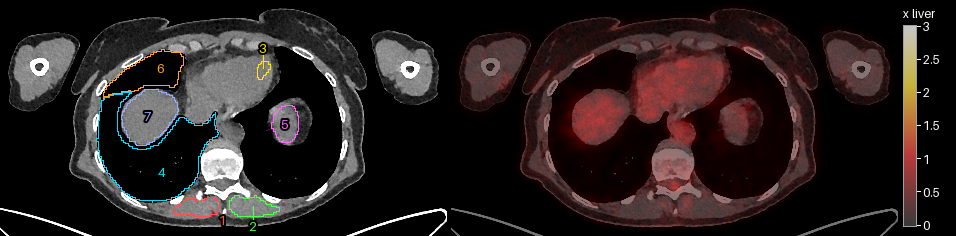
[18F]FDG PET/CT, axial slice; left: CT; right: fused PET/CT.
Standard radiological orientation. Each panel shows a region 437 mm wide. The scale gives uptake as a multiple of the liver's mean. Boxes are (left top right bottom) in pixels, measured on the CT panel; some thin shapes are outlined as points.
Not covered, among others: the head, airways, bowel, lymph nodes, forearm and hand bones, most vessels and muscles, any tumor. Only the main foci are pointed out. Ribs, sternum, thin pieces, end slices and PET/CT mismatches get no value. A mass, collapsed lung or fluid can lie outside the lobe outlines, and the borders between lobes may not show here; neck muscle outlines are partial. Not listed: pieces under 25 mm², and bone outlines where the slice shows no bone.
Lower chest and upper abdomen.
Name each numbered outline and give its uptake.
1: right deep back muscles, mean uptake 0.2 times the liver's
2: left deep back muscles, mean uptake 0.2 times the liver's
3: left ventricle
4: right lower lobe, mean uptake 0.1 times the liver's
5: stomach
6: right middle lobe, mean uptake 0.1 times the liver's
7: liver, mean uptake on this slice 0.7 times the whole liver's mean
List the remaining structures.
Left lower lobe: (238 63 341 197); mean uptake 0.1 times the liver's
Left upper lobe: (276 46 310 76)
Myocardium: (237 56 274 105)
Right atrium: (194 90 202 97)
Right ventricle: (201 56 256 99); mean uptake 0.7 times the liver's
Aorta: (222 125 244 142); mean uptake 0.8 times the liver's
Inferior vena cava: (185 103 212 122); mean uptake 0.8 times the liver's
Left humerus: (400 60 419 78); mean uptake 0.1 times the liver's
Right humerus: (30 57 48 74); mean uptake 0.1 times the liver's
Vertebra: (201 154 241 180) and (205 185 246 199)
Right ribs: (123 53 142 66) and (97 80 106 94) and (94 113 97 129) and (95 150 103 171) and (121 192 145 208) and (169 197 182 203)
Left ribs: (292 47 313 59) and (326 73 336 85) and (338 106 343 122) and (340 140 347 159) and (308 183 327 200) and (263 193 281 202)